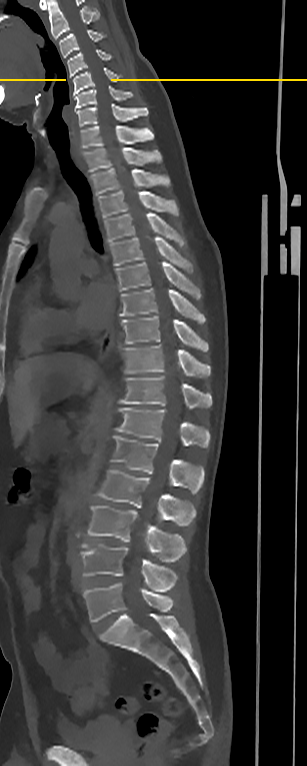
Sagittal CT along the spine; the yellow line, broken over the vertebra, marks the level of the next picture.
Level: C5.
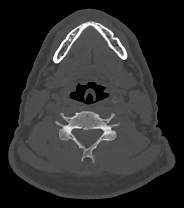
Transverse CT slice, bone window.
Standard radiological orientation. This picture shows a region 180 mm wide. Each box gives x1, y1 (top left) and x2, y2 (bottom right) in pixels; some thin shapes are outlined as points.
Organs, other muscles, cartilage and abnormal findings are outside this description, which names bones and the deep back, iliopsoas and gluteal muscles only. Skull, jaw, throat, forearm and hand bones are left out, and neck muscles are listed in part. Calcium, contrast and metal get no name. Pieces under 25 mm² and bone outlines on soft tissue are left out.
The C5 vertebra is at x1=55 y1=111 x2=120 y2=130 and x1=80 y1=134 x2=115 y2=155 and x1=58 y1=131 x2=77 y2=144. Left deep back muscles (part): x1=99 y1=151 x2=110 y2=162.